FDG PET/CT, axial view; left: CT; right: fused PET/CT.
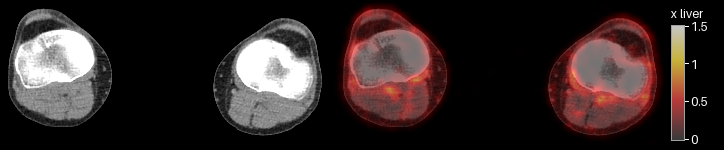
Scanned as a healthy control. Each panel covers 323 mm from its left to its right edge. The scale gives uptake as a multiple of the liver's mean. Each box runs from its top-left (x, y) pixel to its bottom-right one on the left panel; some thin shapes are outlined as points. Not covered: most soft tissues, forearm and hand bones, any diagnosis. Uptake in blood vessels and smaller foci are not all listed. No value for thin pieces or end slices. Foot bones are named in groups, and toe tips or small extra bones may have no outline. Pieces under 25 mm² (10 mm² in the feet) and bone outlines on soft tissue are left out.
Knee region.
Left tibia, (237, 40) to (312, 99), mean uptake 0.1 times the liver's. Right tibia (15, 29) to (93, 88): mean uptake 0.1 times the liver's.